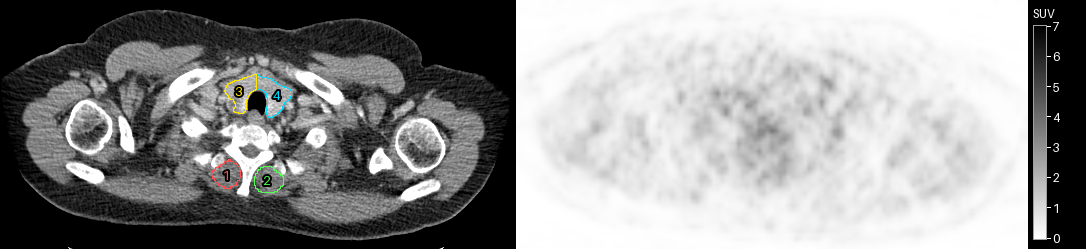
18F-FDG PET/CT, axial slice; CT on the left, PET in inverted gray scale on the right.
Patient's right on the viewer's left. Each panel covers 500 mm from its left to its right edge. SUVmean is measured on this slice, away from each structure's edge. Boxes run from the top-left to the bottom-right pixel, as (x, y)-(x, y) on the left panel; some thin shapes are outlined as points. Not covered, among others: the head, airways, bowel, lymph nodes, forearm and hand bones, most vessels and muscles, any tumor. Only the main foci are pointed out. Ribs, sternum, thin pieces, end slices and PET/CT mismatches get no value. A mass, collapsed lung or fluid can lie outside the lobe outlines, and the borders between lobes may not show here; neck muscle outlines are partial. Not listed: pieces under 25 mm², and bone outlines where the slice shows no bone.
Lower neck and top of the chest.
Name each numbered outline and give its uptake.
1: right deep back muscles, SUVmean 1.1
2: left deep back muscles, SUVmean 1.5
3: right thyroid lobe, SUVmean 1.5
4: left thyroid lobe, SUVmean 1.2
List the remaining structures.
Left clavicle: (291, 70)-(344, 105); SUVmean 1.3
Right clavicle: (166, 69)-(214, 103); SUVmean 0.9
Left humerus: (395, 118)-(444, 172); SUVmean 0.9
Right humerus: (66, 100)-(112, 154); SUVmean 0.9
Left scapula: (401, 179)-(438, 200) and (370, 148)-(400, 172); SUVmean 1.3
Right scapula: (67, 161)-(103, 183) and (118, 118)-(135, 153); SUVmean 1.2
Vertebrae (parts of two levels): (224, 126)-(272, 194) and (212, 154)-(223, 166) and (275, 163)-(284, 173); SUVmean 2.3
Right ribs: (183, 119)-(206, 137) and (222, 130)-(230, 134) and (195, 153)-(211, 163)
Left ribs: (306, 129)-(325, 146) and (273, 136)-(278, 141) and (287, 160)-(302, 171)